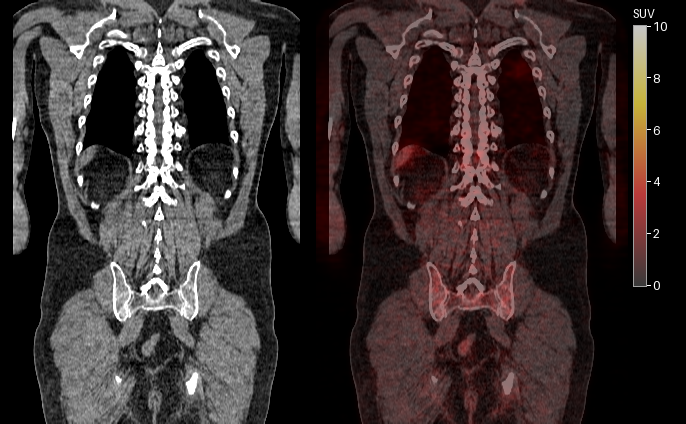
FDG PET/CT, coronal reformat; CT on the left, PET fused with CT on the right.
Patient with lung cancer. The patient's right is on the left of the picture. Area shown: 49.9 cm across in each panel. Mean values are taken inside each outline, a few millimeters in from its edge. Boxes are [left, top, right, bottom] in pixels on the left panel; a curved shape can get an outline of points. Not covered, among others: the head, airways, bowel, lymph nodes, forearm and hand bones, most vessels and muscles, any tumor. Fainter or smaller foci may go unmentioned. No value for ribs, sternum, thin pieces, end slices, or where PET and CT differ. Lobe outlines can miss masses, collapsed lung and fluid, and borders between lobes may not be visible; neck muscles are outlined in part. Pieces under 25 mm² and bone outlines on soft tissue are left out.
The plane lies in the back part of the trunk.
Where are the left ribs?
At [179, 38, 211, 53] and [209, 51, 218, 61] and [175, 58, 182, 68] and [216, 68, 225, 80] and [171, 75, 178, 83] and [223, 86, 229, 98] and [170, 90, 176, 100] and [171, 105, 177, 117] and [228, 107, 234, 119] and [174, 124, 184, 134] and [230, 131, 237, 142] and [174, 143, 179, 149] and [175, 163, 181, 170] and [233, 167, 237, 177] and [225, 191, 229, 198].
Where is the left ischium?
At [185, 371, 196, 393].
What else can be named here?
Liver: [80, 146, 95, 164]
Right gluteus medius: [93, 265, 111, 305]; SUVmean about 0.8
Left gluteus maximus: [197, 291, 256, 423]; SUVmean about 0.6
Right ribs: [107, 30, 126, 37] and [98, 41, 114, 48] and [124, 41, 138, 55] and [93, 56, 102, 67] and [135, 60, 141, 70] and [88, 75, 95, 87] and [138, 77, 144, 87] and [139, 90, 145, 102] and [83, 96, 90, 108] and [139, 105, 145, 117] and [77, 116, 83, 128] and [135, 122, 143, 134] and [76, 143, 81, 153] and [137, 144, 143, 151] and [136, 163, 143, 172] and [77, 176, 81, 185] and [91, 203, 96, 207]
Right gluteus maximus: [52, 289, 126, 423]; SUVmean about 0.7
Right lower lobe: [83, 58, 135, 155]; SUVmean about 0.7
Right humerus: [12, 118, 15, 128]
Left lower lobe: [181, 51, 227, 147]; SUVmean about 0.7
Left scapula: outline 207,15 212,17 216,23 220,24 224,30 224,40 226,44 230,47 232,45 237,45 238,52 235,57 230,55 224,44 222,30 219,29 216,23 207,18 and [199, 11, 205, 18]; SUVmean about 0.8
Right deep back muscles: [115, 201, 154, 282] and [134, 17, 156, 57]; SUVmean about 0.9
Right upper lobe: [107, 45, 126, 57]
Vertebrae (parts of 15 levels): [157, 30, 159, 37] and [157, 43, 161, 53] and [172, 47, 179, 57] and [139, 49, 146, 57] and [152, 54, 164, 65] and [140, 64, 174, 80] and [145, 77, 154, 89] and [161, 77, 170, 91] and [163, 90, 168, 104] and [146, 92, 153, 104] and [146, 107, 153, 125] and [163, 107, 168, 119] and [144, 122, 154, 142] and [163, 122, 171, 142] and [145, 141, 154, 157] and [162, 141, 171, 160] and [144, 156, 157, 181] and [160, 158, 173, 183] and [134, 174, 149, 190] and [169, 174, 184, 188] and [149, 186, 170, 205] and [143, 197, 147, 205] and [171, 199, 176, 205] and [154, 206, 163, 219] and [141, 220, 144, 224] and [155, 229, 160, 243] and [154, 248, 159, 262] and [153, 265, 160, 273]; SUVmean about 1.3
Sacrum: [127, 278, 182, 316]; SUVmean about 1.5
Right ischium: [115, 375, 121, 384]
Left deep back muscles: [162, 191, 206, 277] and [162, 21, 180, 57]; SUVmean about 0.9
Right ilium: [110, 261, 130, 320]; SUVmean about 1.6
Left ilium: [180, 261, 199, 318]; SUVmean about 1.7
Right scapula: outline 113,9 114,18 112,20 109,18 89,32 87,36 88,44 84,47 81,57 76,57 70,50 71,45 83,45 91,26 108,17; SUVmean about 0.8
Left gluteus medius: [197, 265, 219, 309]; SUVmean about 0.7